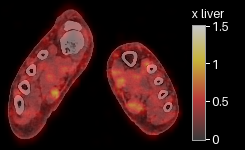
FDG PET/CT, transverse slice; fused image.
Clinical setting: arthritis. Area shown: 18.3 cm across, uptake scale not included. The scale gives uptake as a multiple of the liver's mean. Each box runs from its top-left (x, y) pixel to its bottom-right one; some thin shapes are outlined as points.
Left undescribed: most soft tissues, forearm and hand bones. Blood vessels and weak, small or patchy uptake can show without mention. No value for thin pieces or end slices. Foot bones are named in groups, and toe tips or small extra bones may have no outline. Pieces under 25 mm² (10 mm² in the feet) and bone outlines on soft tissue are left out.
Ankle or foot level.
Left metatarsals: (122, 49) to (138, 65) and (158, 89) to (167, 99) and (146, 63) to (156, 73) and (163, 102) to (171, 111) and (154, 76) to (162, 85). Right metatarsals (60, 28) to (85, 53) and (14, 63) to (36, 115) and (37, 49) to (48, 59): about 0.2 x liver. The right toe bones are at (65, 19) to (81, 29).